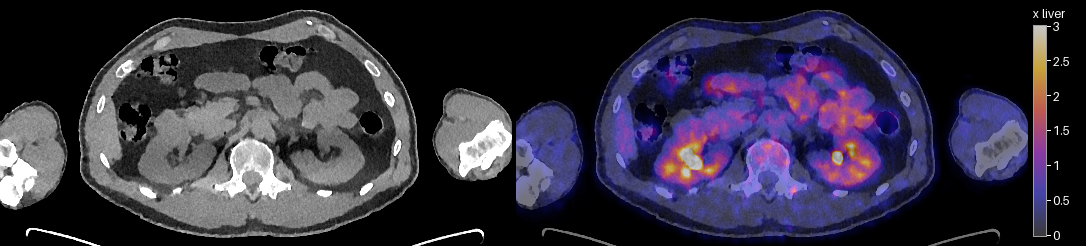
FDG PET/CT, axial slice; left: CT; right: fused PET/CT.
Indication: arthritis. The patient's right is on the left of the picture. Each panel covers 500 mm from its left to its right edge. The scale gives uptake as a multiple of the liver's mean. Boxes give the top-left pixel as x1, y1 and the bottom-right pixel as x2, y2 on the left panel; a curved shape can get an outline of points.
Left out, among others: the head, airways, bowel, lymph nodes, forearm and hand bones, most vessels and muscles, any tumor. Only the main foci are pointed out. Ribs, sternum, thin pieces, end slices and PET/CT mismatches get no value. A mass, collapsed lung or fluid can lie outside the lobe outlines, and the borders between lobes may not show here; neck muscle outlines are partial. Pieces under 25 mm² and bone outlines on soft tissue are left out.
Abdomen.
On this slice:
- Left kidney: x1=293 y1=129 x2=364 y2=184; mean uptake 1.4 times the liver's
- Right kidney: x1=138 y1=136 x2=214 y2=182; mean uptake 1.7 times the liver's
- Liver: x1=100 y1=103 x2=119 y2=158; mean uptake on this slice 0.9 times the whole liver's mean
- Pancreas: x1=186 y1=99 x2=232 y2=128; mean uptake 0.8 times the liver's
- Aorta: x1=250 y1=117 x2=272 y2=136; mean uptake 0.8 times the liver's
- Inferior vena cava: x1=209 y1=119 x2=234 y2=136; mean uptake 0.7 times the liver's
- Left deep back muscles: x1=258 y1=191 x2=345 y2=223; mean uptake 0.3 times the liver's
- Right deep back muscles: x1=166 y1=192 x2=248 y2=223; mean uptake 0.3 times the liver's
- Left psoas: x1=278 y1=163 x2=288 y2=174
- Right psoas: x1=212 y1=158 x2=225 y2=177
- Left humerus: x1=459 y1=120 x2=511 y2=173; mean uptake 0.1 times the liver's
- Vertebra: x1=216 y1=139 x2=291 y2=196; mean uptake 0.9 times the liver's
- Right ribs: x1=115 y1=60 x2=130 y2=77 and x1=97 y1=97 x2=103 y2=113 and x1=101 y1=154 x2=108 y2=166 and x1=141 y1=188 x2=156 y2=197 and x1=174 y1=188 x2=182 y2=193
- Left ribs: x1=366 y1=61 x2=379 y2=76 and x1=385 y1=92 x2=394 y2=105 and x1=394 y1=141 x2=400 y2=156 and x1=360 y1=183 x2=372 y2=194 and x1=317 y1=191 x2=330 y2=196
Increased uptake in or close to the left kidney lies at x1=316 y1=151 x2=326 y2=165, x1=329 y1=143 x2=339 y2=157 and x1=345 y1=159 x2=353 y2=166; highest among them: peak above 3 times the liver's mean, the top of the scale. On PET there is increased uptake at x1=149 y1=163 x2=159 y2=174 and x1=161 y1=142 x2=200 y2=178, in or next to the right kidney (highest among them: peak above 3 times the liver's mean, the top of the scale).